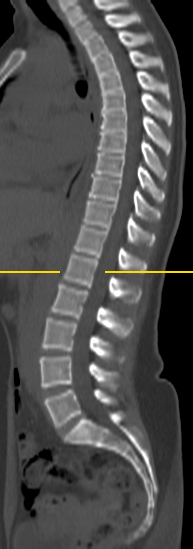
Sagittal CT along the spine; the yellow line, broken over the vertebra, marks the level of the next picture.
The line crosses the L1 vertebral body.
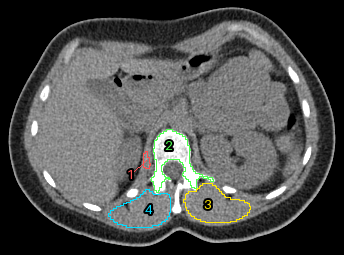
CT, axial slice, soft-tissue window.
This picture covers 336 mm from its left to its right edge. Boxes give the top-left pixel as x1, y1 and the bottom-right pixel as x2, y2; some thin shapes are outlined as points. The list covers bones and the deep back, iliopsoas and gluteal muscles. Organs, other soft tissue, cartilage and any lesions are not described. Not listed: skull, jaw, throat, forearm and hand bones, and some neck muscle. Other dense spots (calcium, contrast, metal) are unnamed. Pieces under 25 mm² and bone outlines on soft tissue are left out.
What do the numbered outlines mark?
1: right psoas
2: L1 vertebra
3: left deep back muscles
4: right deep back muscles
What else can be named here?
Part of T12: x1=173 y1=193 x2=179 y2=212
Left 8th rib: x1=288 y1=68 x2=298 y2=81
Left 9th rib: x1=303 y1=100 x2=309 y2=115
Left 10th rib: x1=303 y1=146 x2=310 y2=162
Left 11th rib: x1=267 y1=186 x2=284 y2=198
Left 12th rib: x1=223 y1=186 x2=235 y2=192
Right 8th rib: x1=42 y1=86 x2=48 y2=99
Right 9th rib: x1=33 y1=120 x2=36 y2=133
Right 10th rib: x1=43 y1=171 x2=53 y2=185
Right 11th rib: x1=83 y1=203 x2=99 y2=210
Right 12th rib: x1=126 y1=189 x2=137 y2=196